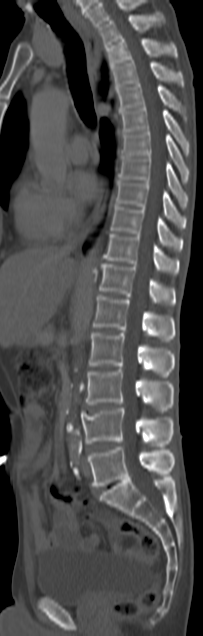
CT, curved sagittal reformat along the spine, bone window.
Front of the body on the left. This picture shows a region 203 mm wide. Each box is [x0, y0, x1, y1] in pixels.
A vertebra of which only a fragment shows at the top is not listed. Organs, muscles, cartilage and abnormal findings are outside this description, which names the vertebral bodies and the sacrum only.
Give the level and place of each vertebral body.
The C7 vertebra is at [81, 0, 89, 8] (only partly shown). T1 at [89, 7, 105, 23]. T2 at [101, 24, 118, 43]. T3: [107, 43, 130, 62]. T4 at [114, 63, 137, 86]. T5 at [117, 87, 142, 107]. T6 at [123, 110, 147, 131]. The T7 vertebra is at [123, 133, 150, 155]. The T8 vertebra is at [121, 159, 150, 179]. T9: [117, 183, 147, 206]. The T10 vertebra is at [112, 208, 142, 231]. The T11 vertebra is at [107, 234, 139, 261]. T12 at [101, 264, 134, 293]. L1 at [95, 297, 128, 326]. L2 at [90, 333, 122, 365]. The L3 vertebra is at [87, 372, 122, 403]. L4: [82, 408, 123, 441]. L5 at [90, 448, 126, 485]. The sacrum and coccyx are at [99, 474, 181, 623].